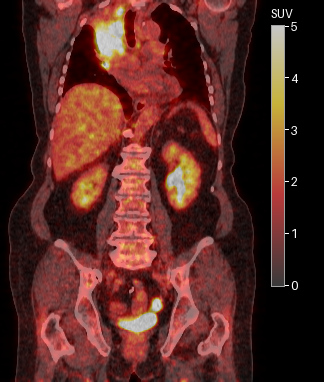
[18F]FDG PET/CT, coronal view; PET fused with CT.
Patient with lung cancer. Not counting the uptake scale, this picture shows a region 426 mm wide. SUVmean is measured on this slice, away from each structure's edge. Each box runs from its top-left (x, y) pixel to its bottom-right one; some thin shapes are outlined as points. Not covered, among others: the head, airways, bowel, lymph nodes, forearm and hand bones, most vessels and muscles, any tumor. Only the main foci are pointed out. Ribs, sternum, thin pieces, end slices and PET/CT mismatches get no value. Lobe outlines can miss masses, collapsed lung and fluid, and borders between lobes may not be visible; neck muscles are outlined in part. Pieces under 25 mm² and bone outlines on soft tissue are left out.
The plane lies in the middle of the trunk.
Structures:
- Left adrenal gland: (155, 129) to (160, 138)
- Right adrenal gland: (113, 131) to (118, 141)
- Urinary bladder: (114, 313) to (156, 330); peak over SUV 5, where the scale ends
- Left kidney: (162, 140) to (200, 209); SUVmean about 2.9
- Right kidney: (72, 163) to (107, 207); SUVmean about 2.8
- Liver: (51, 84) to (123, 179); SUVmean about 2.3
- Left lower lobe: (180, 82) to (208, 108); SUVmean about 0.6
- Right lower lobe: outline (73, 51) (91, 54) (91, 57) (104, 69) (108, 80) (110, 81) (110, 77) (112, 77) (115, 83) (123, 90) (130, 101) (131, 111) (127, 117) (120, 97) (97, 81) (77, 81) (62, 93) (70, 56); SUVmean about 0.6
- Right middle lobe: (71, 66) to (85, 74) and (91, 52) to (95, 59)
- Left upper lobe: (152, 4) to (204, 85); SUVmean about 0.5
- Right upper lobe: (73, 26) to (97, 53); SUVmean about 0.7
- Spleen: outline (188, 103) (199, 107) (206, 114) (215, 133) (215, 145) (209, 143) (205, 138) (198, 114) (192, 108) (188, 108) and (171, 107) to (180, 113); SUVmean about 2.0
- Myocardium: (163, 81) to (178, 96)
- Left atrium: (122, 69) to (160, 93); SUVmean about 1.5
- Aorta: (134, 107) to (157, 139) and (141, 21) to (159, 38); SUVmean about 1.8
- Portal and splenic vein: (179, 127) to (184, 132)
- Pulmonary artery: (142, 41) to (160, 57) and (115, 54) to (138, 68); SUVmean about 1.8
- Left gluteus medius: (194, 245) to (232, 312); SUVmean about 0.8
- Right gluteus medius: (34, 247) to (72, 317); SUVmean about 0.9
- Left gluteus minimus: (193, 285) to (204, 306)
- Right gluteus minimus: outline (75, 279) (77, 281) (77, 289) (75, 290) (73, 306) (69, 312) (64, 312) (64, 309) (73, 297) (73, 285)
- Left psoas: (150, 176) to (171, 256); SUVmean about 0.9
- Left iliopsoas: (172, 253) to (190, 265)
- Right psoas: (97, 180) to (115, 250); SUVmean about 0.7
- Right iliopsoas: (75, 251) to (96, 267); SUVmean about 0.9
- Left ilium, acetabulum and ischium: outline (207, 236) (212, 238) (213, 241) (194, 258) (187, 273) (187, 284) (198, 314) (194, 321) (182, 331) (171, 348) (169, 355) (162, 357) (160, 346) (167, 338) (172, 311) (178, 295) (171, 280) (172, 270) (187, 264) (190, 258) (193, 257) (198, 243); SUVmean about 1.3
- Right ilium, acetabulum and ischium: outline (55, 240) (61, 240) (65, 243) (78, 263) (84, 268) (90, 268) (97, 272) (96, 284) (91, 288) (90, 295) (91, 302) (96, 309) (100, 332) (105, 344) (110, 348) (108, 355) (102, 355) (98, 351) (97, 346) (92, 344) (88, 338) (85, 328) (76, 319) (74, 309) (76, 298) (78, 297) (78, 268) (61, 248) (55, 246); SUVmean about 1.4
- Sacrum: (113, 255) to (151, 269); SUVmean about 2.0
- Left femur: (198, 313) to (228, 355); SUVmean about 1.1
- Right femur: (40, 313) to (73, 362); SUVmean about 1.2
- Left humerus: (204, 0) to (230, 12); SUVmean about 0.9
- Right humerus: (54, 0) to (66, 1)
- Right scapula: (57, 0) to (71, 8)
- Vertebrae (parts of 8 levels): (131, 0) to (143, 5) and (125, 129) to (129, 132) and (124, 133) to (130, 136) and (125, 144) to (149, 151) and (114, 150) to (150, 171) and (113, 169) to (149, 194) and (115, 197) to (148, 214) and (109, 217) to (151, 239) and (108, 240) to (154, 256); SUVmean about 2.0
- Right ribs: (99, 0) to (108, 6) and (79, 19) to (85, 25) and (71, 39) to (74, 44) and (66, 52) to (69, 59) and (62, 66) to (66, 72) and (59, 77) to (63, 83) and (57, 88) to (61, 94) and (56, 105) to (58, 113) and (50, 129) to (52, 139) and (47, 157) to (50, 166)
- Left ribs: (170, 6) to (180, 12) and (190, 22) to (196, 29) and (200, 45) to (203, 51) and (202, 62) to (206, 70) and (205, 77) to (208, 81) and (209, 86) to (212, 93) and (209, 97) to (212, 106) and (212, 114) to (216, 121) and (218, 135) to (220, 143) and (218, 161) to (220, 169)
Increased uptake in or close to the left kidney lies at (166, 167) to (185, 203), (185, 170) to (189, 173) and (186, 178) to (190, 183); brightest of these: peak over SUV 5, where the scale ends. On PET there is increased uptake at (81, 184) to (83, 188) and (81, 197) to (86, 203), in or next to the right kidney (highest among them: peak SUV 4.7 in this picture).
An area of increased uptake lies in the chest, right of the midline, next to the right upper lobe, covering (94, 7) to (125, 68); peak over SUV 5, where the scale ends.
Further areas of uptake in the abdomen or pelvis: (150, 300) to (160, 310); peak over SUV 5, where the scale ends.